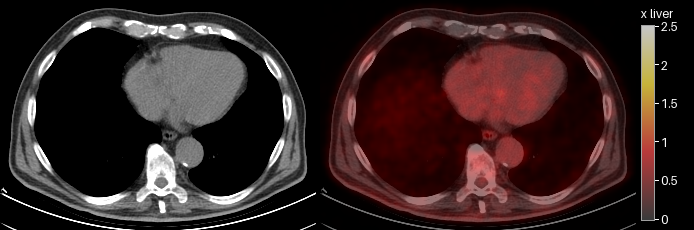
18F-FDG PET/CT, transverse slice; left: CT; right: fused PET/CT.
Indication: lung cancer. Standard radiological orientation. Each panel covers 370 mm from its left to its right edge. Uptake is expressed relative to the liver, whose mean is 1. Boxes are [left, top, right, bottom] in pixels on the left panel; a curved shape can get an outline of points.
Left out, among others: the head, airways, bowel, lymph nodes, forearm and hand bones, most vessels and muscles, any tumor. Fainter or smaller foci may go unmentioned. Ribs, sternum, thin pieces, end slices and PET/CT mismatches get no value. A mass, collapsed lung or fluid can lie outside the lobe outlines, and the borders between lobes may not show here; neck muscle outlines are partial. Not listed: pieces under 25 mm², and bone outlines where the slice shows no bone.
Chest.
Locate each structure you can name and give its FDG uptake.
Structures:
Left lower lobe: [189, 73, 282, 194]; mean uptake 0.2 times the liver's
Right lower lobe: [35, 85, 161, 195]; mean uptake 0.3 times the liver's
Right middle lobe: [40, 29, 136, 88]; mean uptake 0.2 times the liver's
Left upper lobe: outline 226,39 252,50 270,72 255,76 249,83 248,63 228,46
Myocardium: outline 214,52 235,55 243,65 243,81 233,101 219,118 204,125 194,125 188,119 209,115 226,98 238,76 237,64 228,57 215,58 202,67 194,81 177,95 175,102 171,91 196,62; mean uptake 0.5 times the liver's
Left atrium: [169, 107, 185, 122]
Right atrium: [124, 62, 167, 118]; mean uptake 0.6 times the liver's
Left ventricle: [176, 58, 237, 118]; mean uptake 0.6 times the liver's
Right ventricle: [153, 44, 213, 90]; mean uptake 0.5 times the liver's
Aorta: [175, 137, 203, 167]; mean uptake 0.6 times the liver's
Inferior vena cava: [137, 109, 148, 119]
Left deep back muscles: [166, 197, 202, 212]; mean uptake 0.3 times the liver's
Right deep back muscles: [123, 197, 156, 211]
Sternum: [149, 26, 156, 33]
Vertebrae (parts of two levels): [136, 149, 186, 202] and [159, 201, 164, 212]; mean uptake 0.6 times the liver's
Right ribs: [39, 53, 54, 75] and [28, 99, 35, 125] and [35, 145, 51, 172] and [85, 194, 126, 204]
Left ribs: [265, 56, 280, 79] and [283, 96, 290, 121] and [268, 140, 283, 167] and [205, 189, 251, 203]